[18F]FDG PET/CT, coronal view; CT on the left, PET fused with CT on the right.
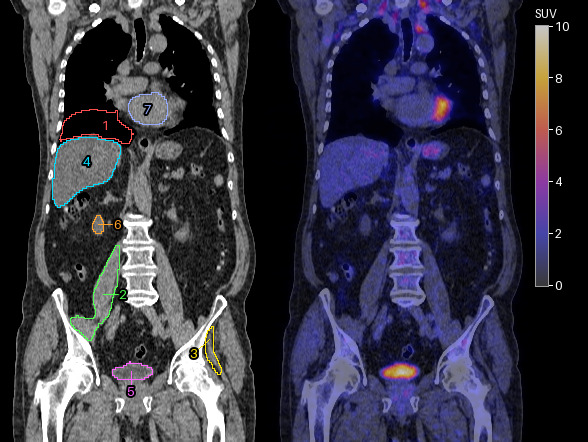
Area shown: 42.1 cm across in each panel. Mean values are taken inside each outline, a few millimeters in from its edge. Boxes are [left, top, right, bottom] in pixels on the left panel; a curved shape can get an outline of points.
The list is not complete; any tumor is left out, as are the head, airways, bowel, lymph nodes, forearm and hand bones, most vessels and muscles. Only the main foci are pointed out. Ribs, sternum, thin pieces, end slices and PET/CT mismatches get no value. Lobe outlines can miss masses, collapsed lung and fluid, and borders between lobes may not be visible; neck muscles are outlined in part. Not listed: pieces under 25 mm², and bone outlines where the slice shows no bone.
The plane lies in the middle of the trunk.
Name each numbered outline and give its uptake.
1: right lower lobe, SUVmean 0.3
2: right iliopsoas, SUVmean 0.9
3: left gluteus minimus, SUVmean 0.8
4: liver, SUVmean 1.8
5: urinary bladder, peak SUV 9.9 in this picture
6: right kidney
7: left atrium, SUVmean 1.4
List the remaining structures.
Left adrenal gland: [158, 182, 168, 192]
Left kidney: [174, 223, 188, 241]
Left lower lobe: [165, 103, 218, 134]; SUVmean 0.4
Right middle lobe: [64, 92, 115, 119]; SUVmean 0.3
Left upper lobe: [159, 15, 211, 108]; SUVmean 0.5
Right upper lobe: [65, 21, 130, 95]; SUVmean 0.4
Pancreas: [170, 169, 183, 179]; SUVmean 1.7
Spleen: [214, 174, 222, 184]
Stomach: [148, 140, 181, 160]; SUVmean 2.5
Myocardium: [168, 97, 182, 123]; peak SUV 8.6 in this picture
Aorta: [132, 170, 150, 213] and [148, 36, 166, 51]; SUVmean 1.5
Left iliac artery: [160, 315, 164, 319] and [165, 328, 169, 334]
Right iliac artery: [106, 320, 117, 338]
Left iliac vein: [142, 305, 166, 338]; SUVmean 1.2
Right iliac vein: [106, 302, 119, 327]
Inferior vena cava: [117, 159, 119, 164]
Portal and splenic vein: [163, 172, 168, 177]
Pulmonary artery: [109, 77, 145, 95] and [144, 64, 158, 74]; SUVmean 1.4
Left gluteus medius: [216, 309, 239, 372]; SUVmean 1.0
Right gluteus medius: [24, 300, 55, 383]; SUVmean 1.2
Right gluteus minimus: outline 59,326 62,326 66,333 66,351 54,370 43,377 59,347; SUVmean 0.7
Left iliopsoas: outline 157,245 161,247 166,257 180,296 182,321 190,320 194,324 211,307 208,321 181,345 175,344 160,304 157,282 158,266 155,254 and [202, 406, 205, 411]; SUVmean 1.1
Left ilium and acetabulum: outline 217,294 224,298 225,306 206,330 200,350 203,360 202,366 186,364 179,368 177,372 173,372 170,383 167,383 170,363 176,352 190,340 196,331 209,321; SUVmean 1.6
Left inferior pubic (ischiopubic) ramus: [143, 395, 152, 411]
Right ilium and acetabulum: outline 56,288 61,290 63,310 70,325 82,335 91,348 92,359 98,375 98,385 95,378 90,377 82,368 63,366 63,361 69,348 65,326 52,297 52,292; SUVmean 1.4
Right inferior pubic (ischiopubic) ramus: [115, 397, 123, 411]
Left clavicle: [175, 0, 183, 5]
Right clavicle: [89, 4, 98, 12]
Left femur: [175, 361, 224, 441]; SUVmean 0.9
Right femur: [34, 363, 92, 441]; SUVmean 1.1
Right humerus: [48, 0, 64, 14]; SUVmean 0.9
Vertebrae (parts of six levels): [128, 0, 142, 6] and [135, 215, 138, 218] and [123, 219, 150, 242] and [122, 247, 155, 269] and [123, 273, 154, 293] and [126, 298, 153, 306]; SUVmean 2.0
Right ribs: [92, 19, 101, 25] and [73, 32, 83, 40] and [66, 47, 70, 53] and [61, 60, 65, 66] and [59, 75, 63, 81] and [59, 90, 63, 96] and [59, 103, 63, 111] and [57, 122, 60, 130] and [51, 142, 55, 153] and [48, 170, 51, 179] and [46, 204, 48, 213]
Left ribs: [173, 17, 182, 23] and [195, 32, 200, 38] and [207, 45, 211, 53] and [212, 58, 215, 66] and [214, 73, 218, 81] and [215, 90, 220, 98] and [217, 109, 222, 117] and [222, 129, 227, 138] and [228, 152, 232, 160] and [228, 180, 231, 188] and [232, 210, 235, 218]
A focus of increased uptake lies in the lower neck, left of the midline, at [150, 0, 163, 14]; peak SUV 6.7 in this picture. There is a focus of increased uptake in the lower neck or upper chest, left of the midline, next to the aorta (peak SUV 5.8 in this picture), at [146, 19, 161, 33]. A focus of increased uptake lies in the lower neck, right of the midline, at [110, 0, 119, 16]; peak SUV 4.1 in this picture. There is a focus of increased uptake in the lower neck or upper chest, near the midline (peak SUV 3.9 in this picture), at [124, 7, 131, 23]. Focal uptake in the lower neck, left of the midline, next to the left clavicle, at [168, 0, 174, 3]: peak SUV 3.8 in this picture. There is a focus of increased uptake in the chest, right of the midline, next to a right rib (peak SUV 3.3 in this picture), at [67, 32, 72, 38].